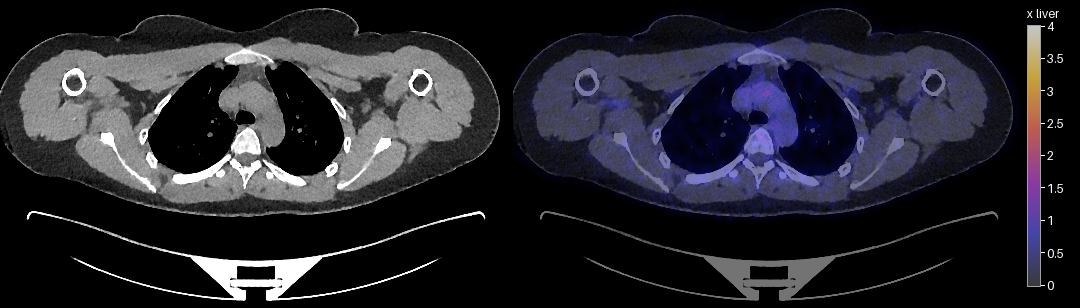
[18F]FDG PET/CT, axial slice; left: CT; right: fused PET/CT.
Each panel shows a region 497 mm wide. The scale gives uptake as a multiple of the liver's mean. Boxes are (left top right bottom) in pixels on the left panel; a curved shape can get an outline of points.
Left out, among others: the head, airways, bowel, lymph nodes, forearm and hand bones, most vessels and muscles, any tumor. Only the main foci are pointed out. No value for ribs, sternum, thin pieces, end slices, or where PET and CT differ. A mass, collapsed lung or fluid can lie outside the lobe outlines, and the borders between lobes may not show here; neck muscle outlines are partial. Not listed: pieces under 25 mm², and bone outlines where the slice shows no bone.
The slice passes through the chest.
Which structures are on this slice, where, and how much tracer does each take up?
The left lower lobe is at (269 153 326 176). Left upper lobe, (265 61 344 166), mean uptake 0.2 times the liver's. The right upper lobe is at (147 64 238 173), mean uptake 0.2 times the liver's. Aorta (241 82 284 146): mean uptake 0.8 times the liver's. Left deep back muscles (251 174 280 193): mean uptake 0.4 times the liver's. The right deep back muscles are at (212 171 240 193), mean uptake 0.3 times the liver's. Left humerus (410 68 432 95): mean uptake 0.2 times the liver's. Right humerus, (61 68 85 95), mean uptake 0.3 times the liver's. The left scapula is at outline 382,139 389,139 389,147 378,153 352,183 339,189 339,185 349,182 361,172 362,168 375,153 376,147. Right scapula at outline 103,133 111,134 115,150 123,163 138,176 148,180 155,190 149,189 124,167 115,151 101,141 101,134. The sternum is at (225 48 269 63). Vertebrae (parts of two levels) (232 130 260 153) and (230 159 238 166) and (250 161 260 167) and (239 167 258 189) and (216 168 226 178) and (264 170 272 179): mean uptake 0.9 times the liver's. Right ribs: (155 94 170 111) and (140 128 146 142) and (146 153 156 167) and outline 228,153 231,155 229,160 210,176 183,184 172,179 172,174 196,174 204,171. Left ribs: (331 97 345 116) and (345 137 350 152) and outline 263,159 278,169 305,180 307,184 298,185 276,177 and (326 163 337 175).